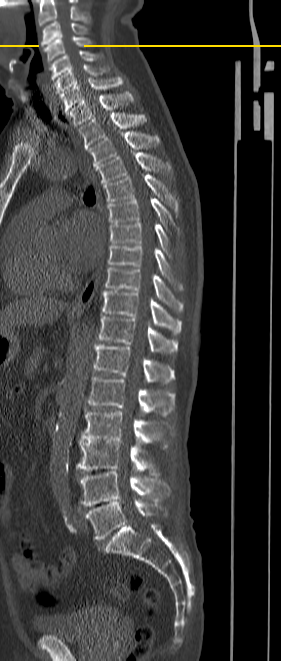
The yellow line on this side view shows where the following axial slice lies.
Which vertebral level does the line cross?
The line crosses the C4 vertebral body.
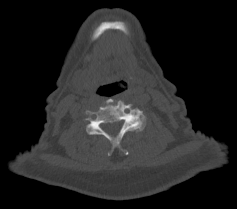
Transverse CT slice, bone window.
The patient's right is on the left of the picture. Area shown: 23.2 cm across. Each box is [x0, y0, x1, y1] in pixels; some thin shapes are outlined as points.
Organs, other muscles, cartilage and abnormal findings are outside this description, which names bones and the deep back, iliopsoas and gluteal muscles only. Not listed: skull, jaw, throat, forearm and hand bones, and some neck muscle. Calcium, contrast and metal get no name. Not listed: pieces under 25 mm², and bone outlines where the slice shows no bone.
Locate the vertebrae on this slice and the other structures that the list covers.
Anatomy:
- C4: outline 118,102 130,105 142,115 109,154 113,146 111,142 103,134 87,132 86,112 92,112 90,118 94,120 95,113 101,108 115,106